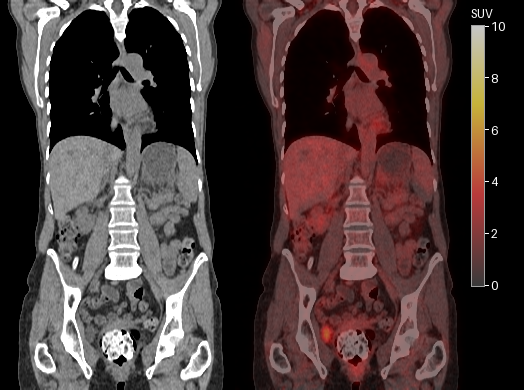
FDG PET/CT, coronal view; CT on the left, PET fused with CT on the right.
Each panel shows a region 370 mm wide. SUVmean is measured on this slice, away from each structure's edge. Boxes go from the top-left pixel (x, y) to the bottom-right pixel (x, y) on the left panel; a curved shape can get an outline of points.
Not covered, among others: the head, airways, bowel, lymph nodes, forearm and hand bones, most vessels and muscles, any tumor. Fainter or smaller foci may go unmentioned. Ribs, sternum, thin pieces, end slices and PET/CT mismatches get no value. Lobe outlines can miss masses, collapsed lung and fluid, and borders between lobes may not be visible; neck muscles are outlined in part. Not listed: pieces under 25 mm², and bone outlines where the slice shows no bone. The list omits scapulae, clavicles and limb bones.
The plane lies in the middle of the trunk.
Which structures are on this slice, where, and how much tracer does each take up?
Outlined structures:
- Left adrenal gland: (140, 172) to (144, 181)
- Right adrenal gland: (101, 172) to (107, 188)
- Right kidney: (77, 208) to (88, 226)
- Liver: (49, 135) to (120, 218); SUVmean 2.2
- Left lower lobe: (141, 92) to (196, 160); SUVmean 0.3, well below the liver
- Right lower lobe: (48, 82) to (124, 149); SUVmean 0.3, well below the liver
- Left upper lobe: (124, 7) to (189, 102); SUVmean 0.3, well below the liver
- Right upper lobe: (48, 9) to (118, 83); SUVmean 0.3, well below the liver
- Pancreas: (155, 193) to (172, 203)
- Spleen: (177, 146) to (196, 200); SUVmean 1.5, below the liver
- Stomach: (142, 142) to (176, 183); SUVmean 1.2, below the liver
- Myocardium: (145, 124) to (148, 126)
- Left atrium: (110, 90) to (142, 115); SUVmean 1.8, below the liver
- Aorta: (126, 127) to (140, 177) and (126, 54) to (141, 66); SUVmean 1.9, similar to the liver
- Left iliac or femoral vein: outline (140, 264) (148, 270) (153, 282) (161, 292) (160, 299) (156, 299) (154, 291) (152, 290) (152, 285) (143, 275); SUVmean 1.5, below the liver
- Right iliac or femoral vein: (90, 264) to (104, 288)
- Inferior vena cava: (110, 118) to (118, 132) and (103, 167) to (107, 179)
- Pulmonary artery: (134, 71) to (149, 80) and (107, 82) to (117, 87); SUVmean 1.8, below the liver
- Left gluteus medius: (189, 262) to (210, 336); SUVmean 0.8
- Right gluteus medius: (34, 257) to (58, 342); SUVmean 0.9
- Left gluteus minimus: (182, 294) to (194, 336); SUVmean 1.0
- Right gluteus minimus: outline (60, 298) (62, 298) (61, 325) (59, 326) (58, 335) (53, 338) (52, 336) (59, 320) (58, 302)
- Left iliopsoas: outline (140, 204) (158, 249) (163, 275) (168, 279) (172, 279) (185, 270) (189, 268) (190, 270) (184, 284) (170, 295) (163, 295) (142, 258) (140, 240) (138, 239) (140, 223) (136, 216); SUVmean 1.0
- Right iliopsoas: outline (100, 214) (106, 216) (104, 256) (92, 276) (80, 288) (71, 286) (60, 271) (60, 262) (74, 274) (81, 273) (85, 249) (89, 243) (95, 221); SUVmean 1.1
- Left hip bone: outline (200, 253) (206, 255) (206, 260) (202, 262) (192, 277) (181, 300) (180, 323) (183, 335) (176, 341) (171, 355) (166, 355) (159, 361) (155, 361) (158, 339) (166, 320) (166, 300) (183, 288) (193, 273) (194, 262) and (146, 366) to (153, 378); SUVmean 1.0
- Right hip bone: outline (46, 249) (53, 249) (66, 284) (78, 291) (79, 299) (73, 311) (73, 320) (80, 339) (83, 359) (90, 369) (89, 378) (85, 376) (76, 358) (65, 350) (60, 338) (63, 323) (64, 291) (55, 264) (46, 254); SUVmean 0.8
- Sacrum: (104, 270) to (138, 278); SUVmean 1.1
- Vertebrae (parts of 9 levels): (102, 0) to (111, 5) and (123, 0) to (129, 3) and (104, 4) to (129, 21) and (112, 22) to (125, 36) and (116, 36) to (122, 40) and (116, 178) to (126, 181) and (111, 186) to (134, 203) and (108, 208) to (136, 226) and (108, 229) to (138, 248) and (107, 251) to (140, 271); SUVmean 1.4
- Right ribs: (91, 4) to (103, 8) and (59, 22) to (69, 35) and (51, 43) to (54, 50) and (46, 56) to (50, 66) and (44, 73) to (47, 81) and (44, 88) to (47, 96) and (46, 103) to (50, 113) and (46, 122) to (50, 134) and (46, 148) to (48, 158) and (46, 174) to (48, 183) and (48, 204) to (51, 213)
- Left ribs: (135, 0) to (145, 6) and (168, 19) to (178, 29) and (182, 36) to (186, 42) and (185, 47) to (189, 55) and (188, 62) to (192, 72) and (190, 79) to (193, 91) and (190, 99) to (193, 111) and (192, 122) to (195, 136) and (196, 150) to (198, 160) and (199, 180) to (200, 190)
There is increased uptake at (88, 328) to (93, 338) (peak SUV 4.9 in this picture).